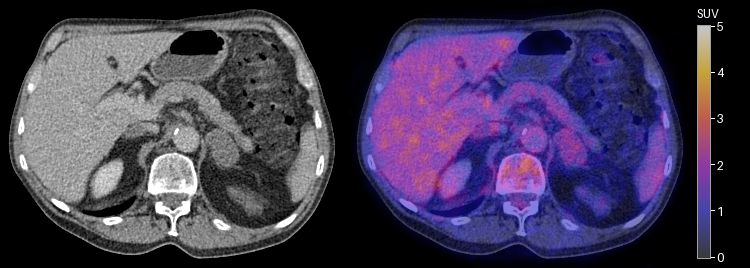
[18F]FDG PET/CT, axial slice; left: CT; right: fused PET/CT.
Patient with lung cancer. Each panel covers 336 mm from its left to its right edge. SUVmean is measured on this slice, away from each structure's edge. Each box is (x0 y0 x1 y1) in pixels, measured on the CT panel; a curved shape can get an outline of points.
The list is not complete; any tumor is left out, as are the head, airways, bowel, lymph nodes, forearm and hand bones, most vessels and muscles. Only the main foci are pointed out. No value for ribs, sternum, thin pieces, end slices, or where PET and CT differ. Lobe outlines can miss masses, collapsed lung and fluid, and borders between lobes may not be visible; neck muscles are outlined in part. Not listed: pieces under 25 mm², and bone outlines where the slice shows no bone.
Abdomen.
Right adrenal at (123 131 136 137). The right kidney is at (91 160 122 196). Liver (25 32 179 201): mean SUV 2.0. Lower lobe of the right lung: (109 205 125 211). Pancreas, outline 176,80 202,86 210,92 222,110 232,115 247,141 243,144 232,131 211,121 197,102 185,94 169,97 162,107 151,104 151,97 160,86, mean SUV 1.6. Spleen (288 131 316 201): mean SUV 1.6. Stomach with its contents (151 29 227 81): mean SUV 0.7. Aorta (173 126 198 151): mean SUV 1.6. The IVC is at (128 122 158 134). The portal or splenic vein is at (99 92 161 119) and (169 97 182 102), mean SUV 1.8. The left paraspinal muscles are at (179 215 245 245), mean SUV 0.8. The right paraspinal muscles are at (103 215 165 241), mean SUV 0.7. Vertebrae (parts of two levels) (148 152 196 196) and (183 198 190 211) and (156 202 161 211) and outline 160,206 165,206 171,211 179,206 184,206 187,209 187,213 180,214 175,220 176,234 169,233 171,218 167,214 157,211: mean SUV 2.1. The right ribs are at (19 117 22 133) and (20 155 25 168) and (52 198 68 210) and (103 217 121 224). Left ribs at (316 111 319 127) and (317 155 322 174) and (277 214 295 227) and (214 220 228 230).